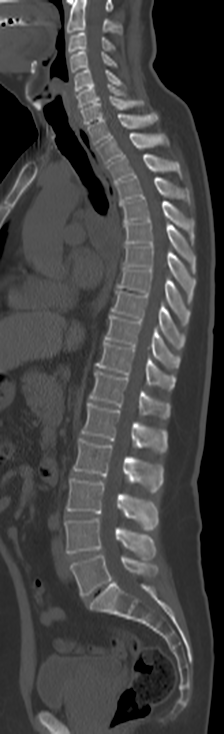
CT, side view through the middle of the spine, bone window.
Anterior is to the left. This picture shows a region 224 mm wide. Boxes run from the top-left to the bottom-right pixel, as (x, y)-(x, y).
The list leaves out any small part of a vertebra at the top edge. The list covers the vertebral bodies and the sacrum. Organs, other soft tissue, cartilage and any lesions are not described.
[{"structure": "C2", "location": "(67, 0)-(86, 32) (cut by the top edge)"}, {"structure": "C3", "location": "(70, 33)-(86, 48)"}, {"structure": "C4", "location": "(71, 52)-(86, 69)"}, {"structure": "C5", "location": "(74, 71)-(92, 88)"}, {"structure": "C6", "location": "(77, 89)-(96, 105)"}, {"structure": "C7", "location": "(83, 104)-(101, 122)"}, {"structure": "T1", "location": "(89, 121)-(108, 142)"}, {"structure": "T2", "location": "(99, 139)-(120, 161)"}, {"structure": "T3", "location": "(110, 159)-(131, 180)"}, {"structure": "T4", "location": "(117, 179)-(141, 198)"}, {"structure": "T5", "location": "(123, 200)-(148, 221)"}, {"structure": "T6", "location": "(126, 223)-(152, 243)"}, {"structure": "T7", "location": "(125, 246)-(152, 266)"}, {"structure": "T8", "location": "(122, 270)-(151, 292)"}, {"structure": "T9", "location": "(114, 293)-(147, 317)"}, {"structure": "T10", "location": "(107, 317)-(140, 344)"}, {"structure": "T11", "location": "(100, 345)-(134, 374)"}, {"structure": "T12", "location": "(91, 372)-(126, 404)"}, {"structure": "L1", "location": "(84, 406)-(119, 439)"}, {"structure": "L2", "location": "(74, 441)-(110, 474)"}, {"structure": "L3", "location": "(67, 481)-(103, 511)"}, {"structure": "L4", "location": "(64, 520)-(100, 552)"}, {"structure": "L5", "location": "(71, 556)-(109, 595)"}, {"structure": "sacrum and coccyx", "location": "(89, 582)-(192, 714)"}]